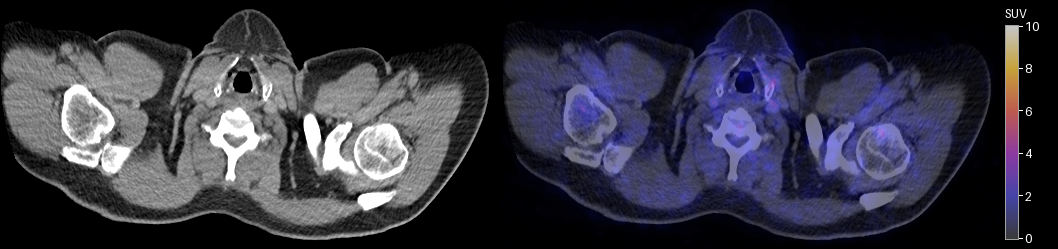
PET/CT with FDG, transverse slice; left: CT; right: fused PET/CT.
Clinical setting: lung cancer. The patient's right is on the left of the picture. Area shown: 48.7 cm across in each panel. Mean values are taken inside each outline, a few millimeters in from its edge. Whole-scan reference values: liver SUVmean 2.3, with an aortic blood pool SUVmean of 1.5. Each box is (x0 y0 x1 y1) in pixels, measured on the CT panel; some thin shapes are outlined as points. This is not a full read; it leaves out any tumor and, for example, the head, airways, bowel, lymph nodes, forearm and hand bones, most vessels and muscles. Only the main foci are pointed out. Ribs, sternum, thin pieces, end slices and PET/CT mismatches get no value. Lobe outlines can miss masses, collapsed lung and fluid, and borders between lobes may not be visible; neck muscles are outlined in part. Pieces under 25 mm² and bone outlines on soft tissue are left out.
The slice passes through the lower neck.
Outlined structures:
Left deep back muscles (part): (237 151 263 184); SUVmean 1.4
Right deep back muscles (part): (194 143 223 177); SUVmean 1.2
Left clavicle: (304 113 320 167); SUVmean 0.7
Right clavicle: (101 144 132 172); SUVmean 1.0
Left humerus: (354 123 407 179); SUVmean 1.1
Right humerus: (61 85 113 147); SUVmean 1.2
Left scapula: (320 124 362 176) and (358 192 392 210); SUVmean 1.3
Right scapula: (63 145 102 166); SUVmean 0.6
Cervical vertebrae (parts of two levels): (226 109 248 119) and outline 223,114 234,129 242,129 251,123 255,134 270,135 258,139 253,148 244,150 236,158 233,179 226,179 228,154 212,142 211,132 201,125 216,129